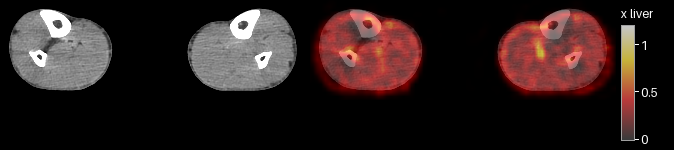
18F-FDG PET/CT, transverse slice; CT on the left, PET fused with CT on the right.
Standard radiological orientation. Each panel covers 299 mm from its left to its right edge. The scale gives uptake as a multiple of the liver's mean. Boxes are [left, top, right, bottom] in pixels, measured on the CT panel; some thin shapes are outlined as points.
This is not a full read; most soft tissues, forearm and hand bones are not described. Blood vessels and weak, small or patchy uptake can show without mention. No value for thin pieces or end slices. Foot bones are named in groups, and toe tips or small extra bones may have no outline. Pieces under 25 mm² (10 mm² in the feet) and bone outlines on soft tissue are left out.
The slice passes through the lower legs.
On this slice:
Left fibula: [255, 51, 271, 68]
Right fibula: [30, 50, 46, 66]
Left tibia: [230, 10, 259, 39]; mean uptake 0.2 times the liver's
Right tibia: [40, 10, 71, 37]; mean uptake 0.3 times the liver's